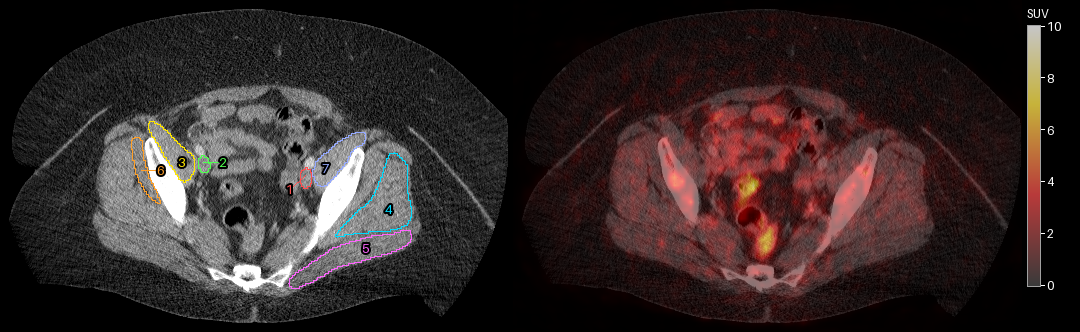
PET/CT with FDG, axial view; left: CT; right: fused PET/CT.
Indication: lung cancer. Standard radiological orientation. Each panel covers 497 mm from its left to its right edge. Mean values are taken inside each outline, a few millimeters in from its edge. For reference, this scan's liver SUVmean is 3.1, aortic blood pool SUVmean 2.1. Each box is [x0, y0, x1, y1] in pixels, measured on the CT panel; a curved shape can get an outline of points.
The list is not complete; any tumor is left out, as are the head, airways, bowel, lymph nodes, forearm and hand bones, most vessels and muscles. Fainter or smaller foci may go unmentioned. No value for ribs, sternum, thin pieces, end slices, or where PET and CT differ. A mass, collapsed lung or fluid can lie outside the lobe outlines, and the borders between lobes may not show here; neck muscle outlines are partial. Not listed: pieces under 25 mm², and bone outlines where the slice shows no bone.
Pelvic level.
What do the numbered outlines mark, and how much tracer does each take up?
1: left external iliac vein
2: right iliac vein
3: right iliopsoas, SUVmean about 1.1
4: left gluteus medius, SUVmean about 1.2
5: left gluteus maximus, SUVmean about 0.7
6: right gluteus minimus, SUVmean about 1.0
7: left iliopsoas, SUVmean about 1.1
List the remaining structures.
Left external iliac artery: [305, 157, 314, 168]
Right external iliac artery: [194, 144, 204, 156]
Right gluteus maximus: outline 97,213 184,247 204,267 207,282 200,285 173,269 112,248 98,236 94,223; SUVmean about 1.1
Right gluteus medius: [100, 143, 170, 229]; SUVmean about 1.3
Left gluteus minimus: outline 371,150 381,155 381,165 367,197 348,211 346,209 362,183 366,157; SUVmean about 1.4
Left ilium: outline 357,147 364,152 364,159 350,202 324,234 317,237 316,243 308,251 303,251 314,236 323,192 348,165; SUVmean about 2.5
Right ilium: [144, 138, 184, 222]; SUVmean about 2.7
Sacrum: [208, 263, 291, 291]; SUVmean about 1.4
There is increased uptake outside the named organs at [227, 173, 245, 203] and [246, 228, 260, 253] (highest among them: peak SUV 8.1 in this picture).